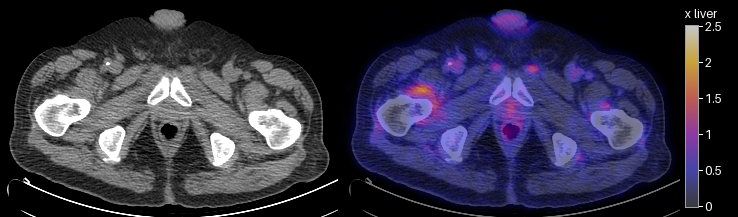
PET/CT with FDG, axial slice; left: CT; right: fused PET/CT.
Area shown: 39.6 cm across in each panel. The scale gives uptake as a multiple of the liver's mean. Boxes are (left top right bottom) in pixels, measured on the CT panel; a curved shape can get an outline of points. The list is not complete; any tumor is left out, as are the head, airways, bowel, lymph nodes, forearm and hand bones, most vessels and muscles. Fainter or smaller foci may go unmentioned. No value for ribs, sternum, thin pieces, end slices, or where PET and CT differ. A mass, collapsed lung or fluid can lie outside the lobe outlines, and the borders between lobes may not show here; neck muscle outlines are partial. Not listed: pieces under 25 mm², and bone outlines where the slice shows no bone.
Pelvis.
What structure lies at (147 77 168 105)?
Right pubis, about 0.6 x liver.
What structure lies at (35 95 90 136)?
Right femur, about 0.3 x liver.
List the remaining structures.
Right gluteus maximus: outline 34,136 59,147 87,152 102,162 128,171 147,175 151,180 150,187 136,191 61,165 34,145; about 0.3 x liver
Left gluteus maximus: (186 152 301 194); about 0.3 x liver
Left ischium: (210 133 234 166); about 0.4 x liver
Right femoral vein: (113 63 118 68)
Right femoral artery: (105 59 109 64)
Left iliopsoas muscle: (244 82 267 104); about 0.3 x liver
Right ischium: (99 126 124 162); about 0.5 x liver
Right iliopsoas muscle: (75 67 101 91); about 0.4 x liver
Left pubis: (170 77 191 107); about 0.6 x liver
Left femur: (249 109 300 149); about 0.2 x liver